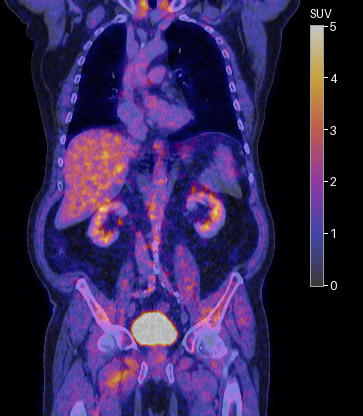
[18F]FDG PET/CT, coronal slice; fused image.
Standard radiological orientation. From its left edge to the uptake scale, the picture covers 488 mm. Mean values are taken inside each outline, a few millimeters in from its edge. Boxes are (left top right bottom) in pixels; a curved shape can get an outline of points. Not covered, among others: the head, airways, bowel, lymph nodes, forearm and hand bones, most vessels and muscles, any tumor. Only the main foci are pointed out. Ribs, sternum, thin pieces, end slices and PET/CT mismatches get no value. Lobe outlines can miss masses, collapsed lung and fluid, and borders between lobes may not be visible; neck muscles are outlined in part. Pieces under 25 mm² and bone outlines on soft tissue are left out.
The plane lies in the middle of the trunk.
On this slice:
- Right adrenal gland: (123 180 131 192)
- Urinary bladder: (132 313 177 348); peak above SUV 5, the top of the scale
- Left kidney: (185 193 225 237); SUVmean 2.3
- Right kidney: (87 201 126 246); SUVmean 2.4
- Liver: (54 133 129 228); SUVmean 2.5
- Left lower lobe: (169 82 242 143); SUVmean 0.4
- Right lower lobe: (65 109 118 145); SUVmean 0.3
- Right middle lobe: (74 82 120 113); SUVmean 0.4
- Left upper lobe: (165 21 227 104); SUVmean 0.4
- Right upper lobe: (79 24 125 83); SUVmean 0.4
- Spleen: (198 156 241 198); SUVmean 1.0
- Stomach: (180 146 191 162); SUVmean 1.8
- Left thyroid lobe: (151 0 161 23); SUVmean 1.1
- Right thyroid lobe: (142 2 150 20); no mean, as the focus overlaps it
- Myocardium: (163 103 189 130); SUVmean 1.3
- Left atrium: (143 96 170 123); SUVmean 1.6
- Right atrium: (118 94 144 125); SUVmean 1.3
- Left ventricle: (164 107 179 123); SUVmean 1.3
- Aorta: (148 163 166 269) and (134 41 166 85); SUVmean 1.8
- Left iliac artery: outline 159,268 166,275 170,283 170,288 174,292 178,292 182,303 177,301 172,291 162,286 159,275 157,274; SUVmean 1.8
- Right iliac artery: outline 154,270 155,270 155,273 153,274 153,289 151,290 150,293 148,295 145,295 144,297 142,297 141,295 139,297 137,295 133,295 133,292 141,292 142,290 145,290 147,288 148,279 154,273
- Left iliac vein: (180 309 186 323)
- Right iliac vein: (126 302 134 316)
- Right common iliac vein: (142 274 148 278)
- Inferior vena cava: (135 234 151 273) and (126 124 146 155); SUVmean 1.5
- Pulmonary artery: (146 66 164 83); SUVmean 1.8
- Left gluteus medius: (234 287 252 336); SUVmean 1.7
- Right gluteus medius: (71 304 76 316)
- Left gluteus minimus: (224 298 237 338); SUVmean 1.5
- Right gluteus minimus: (77 294 89 323); SUVmean 1.3
- Left iliopsoas: (174 245 229 323) and (215 365 223 376); SUVmean 1.9
- Right iliopsoas: (90 262 132 323) and (89 352 102 372); SUVmean 1.6
- Left ilium and acetabulum: outline 232,272 237,272 242,282 233,290 228,300 219,322 219,331 217,333 203,334 197,342 195,341 192,351 187,351 182,344 185,334 199,320 205,319 220,301 229,284; SUVmean 1.9
- Left pubic bone: (166 364 173 383)
- Right ilium, acetabulum and superior pubic ramus: outline 81,277 83,277 94,301 104,311 109,321 112,324 123,326 131,335 135,348 119,348 115,339 113,340 98,325 84,296 76,288 77,279; SUVmean 1.8
- Right pubic bone: (138 362 146 383); SUVmean 1.6
- Left clavicle: (169 0 184 12); SUVmean 1.2
- Right clavicle: (118 0 134 12); SUVmean 1.3
- Left femur: (196 334 227 359) and (222 380 241 415) and (229 350 236 361) and (223 364 227 376); SUVmean 1.1
- Right femur: (97 334 114 351) and (70 401 85 415); SUVmean 1.1
- Right ribs: (112 15 125 21) and (95 28 102 35) and (83 41 90 50) and (79 56 84 65) and (74 75 80 83) and (71 94 76 102) and (65 112 71 121) and (61 135 64 143) and (58 157 62 166) and (58 180 62 188)
- Left ribs: (179 15 195 21) and (204 26 212 33) and (216 37 221 44) and (222 51 228 57) and (225 66 231 74) and (229 82 234 91) and (234 99 239 110) and (237 120 242 128) and (244 142 247 151) and (248 172 252 181)
Increased uptake in or close to the left kidney lies at (214 210 216 214); peak SUV 4.5 in this picture. On PET there is increased uptake at (99 208 104 211), in or next to the right kidney (peak SUV 4.6 in this picture).
There is a focus of increased uptake at the edge of the right thyroid lobe (peak SUV 4.3 in this picture), at (140 0 147 10). Focal uptake in the lower neck, near the midline, next to the left thyroid lobe, at (162 2 166 5): peak SUV 3.3 in this picture. There is a focus of increased uptake in the lower neck, left of the midline, next to the left clavicle (peak SUV 3.2 in this picture), at (166 7 169 10).